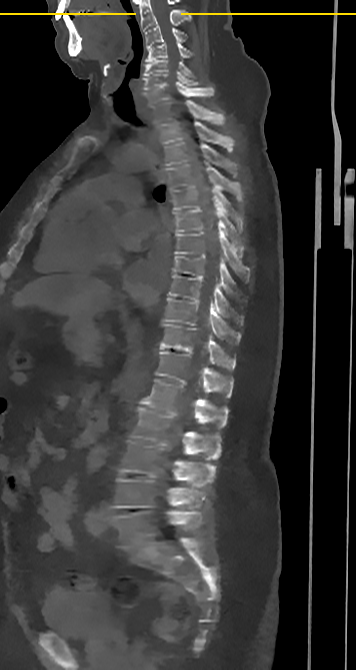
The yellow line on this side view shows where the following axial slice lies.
The line runs through the body of C2.
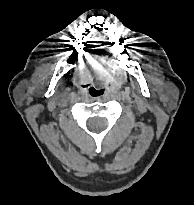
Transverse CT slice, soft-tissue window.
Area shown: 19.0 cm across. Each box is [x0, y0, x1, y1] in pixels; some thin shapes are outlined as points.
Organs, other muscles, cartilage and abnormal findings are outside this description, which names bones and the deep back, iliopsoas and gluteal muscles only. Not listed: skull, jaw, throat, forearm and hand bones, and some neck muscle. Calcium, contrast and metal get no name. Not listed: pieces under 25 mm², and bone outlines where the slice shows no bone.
Labeled structures:
C2 vertebra: [71, 102, 121, 154]